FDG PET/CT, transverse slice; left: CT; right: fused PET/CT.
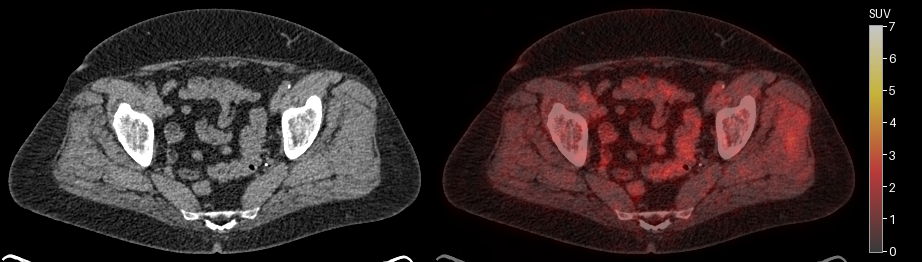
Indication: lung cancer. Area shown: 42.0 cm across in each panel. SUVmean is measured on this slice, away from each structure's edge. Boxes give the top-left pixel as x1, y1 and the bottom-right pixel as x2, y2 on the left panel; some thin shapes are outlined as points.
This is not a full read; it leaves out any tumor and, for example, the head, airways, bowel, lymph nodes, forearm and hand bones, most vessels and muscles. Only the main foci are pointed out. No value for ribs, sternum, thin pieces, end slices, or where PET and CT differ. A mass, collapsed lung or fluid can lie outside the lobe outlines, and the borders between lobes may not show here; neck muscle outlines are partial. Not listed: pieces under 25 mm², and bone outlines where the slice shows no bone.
Pelvic level.
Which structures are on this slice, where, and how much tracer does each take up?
Structures:
Left external iliac or femoral artery: x1=279 y1=80 x2=290 y2=91
Right external iliac or femoral artery: x1=147 y1=85 x2=156 y2=96
Left external iliac or femoral vein: x1=270 y1=89 x2=281 y2=111
Right external iliac or femoral vein: x1=154 y1=95 x2=164 y2=117
Left gluteus maximus: outline 373,166 375,181 363,193 298,208 275,221 261,218 262,209 287,189 330,182; SUVmean 0.8
Right gluteus maximus: outline 62,162 90,182 130,194 158,197 180,212 181,221 167,224 141,211 71,193 59,179; SUVmean 0.7
Left gluteus medius: x1=299 y1=100 x2=373 y2=177; SUVmean 1.6
Right gluteus medius: outline 76,112 86,117 90,141 104,155 113,171 135,177 140,182 138,187 120,184 113,177 91,179 80,176 62,159 70,118; SUVmean 1.0
Left gluteus minimus: outline 334,95 343,100 337,127 323,147 311,153 311,146 324,128; SUVmean 1.2
Right gluteus minimus: outline 94,109 98,109 103,124 116,144 126,152 130,162 110,156 99,144 91,130; SUVmean 1.0
Left iliopsoas: x1=282 y1=72 x2=332 y2=104; SUVmean 1.1
Right iliopsoas: x1=105 y1=80 x2=150 y2=114; SUVmean 1.0
Left ilium: x1=282 y1=95 x2=321 y2=159; SUVmean 1.4
Right ilium and acetabulum: x1=113 y1=103 x2=153 y2=165; SUVmean 1.4
Sacrum: x1=182 y1=208 x2=258 y2=230; SUVmean 1.0